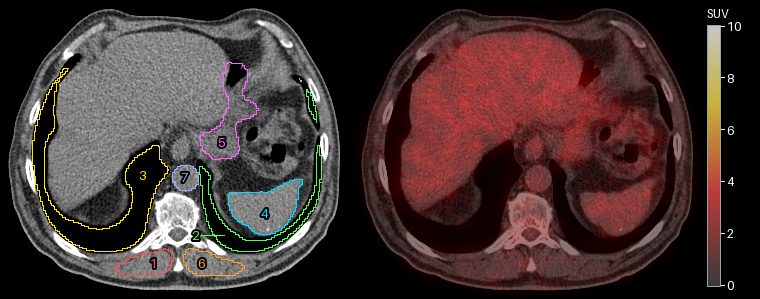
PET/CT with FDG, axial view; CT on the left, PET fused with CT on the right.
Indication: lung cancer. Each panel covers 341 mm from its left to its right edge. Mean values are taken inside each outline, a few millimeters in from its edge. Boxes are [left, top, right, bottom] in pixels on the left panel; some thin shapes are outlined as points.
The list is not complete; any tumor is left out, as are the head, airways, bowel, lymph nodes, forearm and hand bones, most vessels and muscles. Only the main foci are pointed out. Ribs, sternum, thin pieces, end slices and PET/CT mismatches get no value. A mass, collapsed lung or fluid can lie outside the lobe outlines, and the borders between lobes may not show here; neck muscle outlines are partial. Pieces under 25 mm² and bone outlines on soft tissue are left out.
Level of the lung bases and upper abdomen.
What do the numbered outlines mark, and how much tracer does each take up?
1: right paraspinal muscles, mean SUV 1.0
2: lower lobe of the left lung, mean SUV 0.5
3: lower lobe of the right lung, mean SUV 0.5
4: spleen, mean SUV 2.1
5: stomach with its contents, mean SUV 2.3
6: left paraspinal muscles, mean SUV 0.9
7: aorta, mean SUV 1.7
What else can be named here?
Liver: [48, 31, 227, 207]; mean SUV 2.5
Middle lobe of the right lung: [65, 58, 74, 67]
IVC: [129, 125, 159, 147]; mean SUV 2.0
Vertebrae (parts of two levels): [151, 192, 205, 248] and [176, 260, 181, 270]; mean SUV 1.7
Right ribs: [31, 100, 39, 122] and [26, 159, 34, 190] and [131, 229, 159, 253] and [52, 232, 85, 256]
Left ribs: [304, 71, 318, 101] and [320, 132, 327, 158] and [277, 220, 310, 250] and [206, 241, 226, 255]